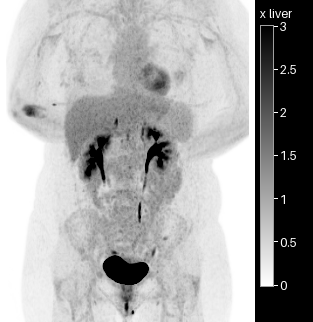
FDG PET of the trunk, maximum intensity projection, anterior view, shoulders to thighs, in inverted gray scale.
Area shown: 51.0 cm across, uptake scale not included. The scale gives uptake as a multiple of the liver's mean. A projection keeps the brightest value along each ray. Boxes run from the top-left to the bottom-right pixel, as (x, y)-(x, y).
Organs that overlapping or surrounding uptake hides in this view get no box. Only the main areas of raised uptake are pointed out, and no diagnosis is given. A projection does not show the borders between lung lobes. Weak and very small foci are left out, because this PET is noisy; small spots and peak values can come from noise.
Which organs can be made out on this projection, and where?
| Structure | Location | Uptake |
|---|---|---|
| heart | (108, 53)-(169, 107) | peak uptake 2.5 times the liver's mean |
| liver | (63, 95)-(172, 180) | projected value about 1.5 x the liver's mean |
| spleen | (142, 101)-(194, 153) | projected value about 1.2 x the liver's mean |
| left kidney | (139, 125)-(177, 185) | peak over 3 x liver, where the scale ends |
| right kidney | (77, 142)-(112, 201) | peak over 3 x liver, where the scale ends |
| urinary bladder | (102, 254)-(149, 286) | peak over 3 x liver, where the scale ends |
A focus of increased uptake lies in the region below the hip bones, near the midline, at (122, 294)-(130, 311); peak over 3 x liver, where the scale ends.